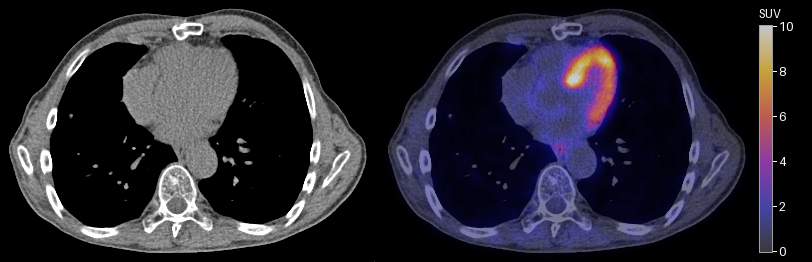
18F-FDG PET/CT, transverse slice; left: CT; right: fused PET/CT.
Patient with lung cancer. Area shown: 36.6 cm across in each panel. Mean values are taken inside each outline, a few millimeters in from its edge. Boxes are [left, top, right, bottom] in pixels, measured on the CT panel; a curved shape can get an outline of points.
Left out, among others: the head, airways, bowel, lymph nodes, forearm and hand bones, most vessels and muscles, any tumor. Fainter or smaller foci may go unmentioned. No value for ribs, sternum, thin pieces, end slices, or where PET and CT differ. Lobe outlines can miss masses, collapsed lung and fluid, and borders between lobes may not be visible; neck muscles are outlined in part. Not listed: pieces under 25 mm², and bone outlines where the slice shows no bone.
Thoracic level.
[{"structure": "lower lobe of the left lung", "location": "[199, 122, 312, 222]", "uptake": "mean SUV 0.4"}, {"structure": "lower lobe of the right lung", "location": "[51, 105, 176, 227]", "uptake": "mean SUV 0.5"}, {"structure": "middle lobe of the right lung", "location": "[57, 43, 145, 119]", "uptake": "mean SUV 0.3"}, {"structure": "upper lobe of the left lung", "location": "[220, 35, 310, 131]", "uptake": "mean SUV 0.3"}, {"structure": "heart muscle", "location": "outline 217,46 232,49 241,68 241,84 232,108 224,118 216,121 211,117 225,101 233,81 228,59 222,55 214,56 195,81 180,84 180,79 202,54", "uptake": "mean SUV 6.8"}, {"structure": "left atrium", "location": "[156, 105, 210, 141]", "uptake": "mean SUV 1.3"}, {"structure": "right atrium", "location": "[120, 68, 156, 124]", "uptake": "mean SUV 1.2"}, {"structure": "left ventricle", "location": "[177, 56, 232, 116]", "uptake": "mean SUV 3.4"}, {"structure": "right ventricle", "location": "[151, 43, 210, 79]", "uptake": "mean SUV 1.4"}, {"structure": "aorta", "location": "[186, 143, 218, 178]", "uptake": "mean SUV 1.1"}, {"structure": "left paraspinal muscles", "location": "[180, 223, 233, 244]", "uptake": "mean SUV 1.1"}, {"structure": "right paraspinal muscles", "location": "[128, 225, 170, 244]", "uptake": "mean SUV 1.2"}, {"structure": "left scapula", "location": "[323, 151, 349, 186]"}, {"structure": "right scapula", "location": "[18, 146, 31, 173]"}, {"structure": "sternum", "location": "[173, 21, 202, 39]"}, {"structure": "vertebrae (parts of two levels)", "location": "[143, 165, 212, 232] and [173, 223, 179, 235]", "uptake": "mean SUV 1.2"}, {"structure": "right ribs", "location": "[67, 52, 84, 76] and [47, 109, 56, 128] and [42, 151, 51, 172] and [47, 186, 62, 217] and [83, 226, 118, 236]"}, {"structure": "left ribs", "location": "[303, 83, 314, 118] and [310, 142, 319, 162] and [303, 173, 314, 193] and [286, 202, 302, 225] and [239, 223, 269, 233]"}]